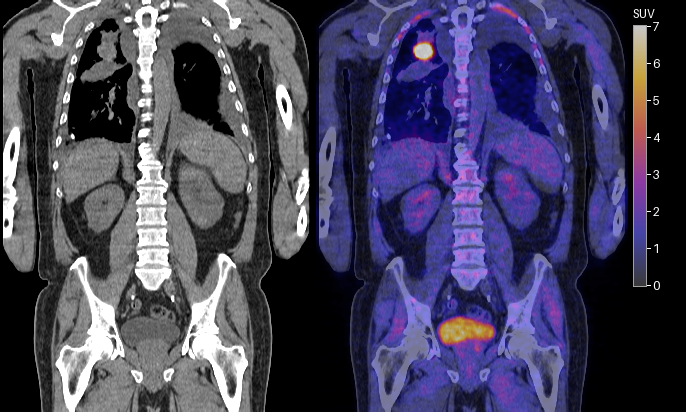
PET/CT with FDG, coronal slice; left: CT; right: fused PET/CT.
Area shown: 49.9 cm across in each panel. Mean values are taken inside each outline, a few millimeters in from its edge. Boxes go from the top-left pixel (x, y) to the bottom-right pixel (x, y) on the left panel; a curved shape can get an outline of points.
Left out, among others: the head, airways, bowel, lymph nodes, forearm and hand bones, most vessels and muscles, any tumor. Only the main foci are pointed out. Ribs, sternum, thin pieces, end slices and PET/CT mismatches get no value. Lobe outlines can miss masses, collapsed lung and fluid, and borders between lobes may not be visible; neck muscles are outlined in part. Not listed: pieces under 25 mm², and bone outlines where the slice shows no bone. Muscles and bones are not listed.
The plane lies in the back part of the trunk.
On this slice:
Urinary bladder: (121, 318) to (178, 344); peak SUV 6.7 in this picture
Left kidney: (179, 163) to (223, 226); SUVmean 1.6, similar to the liver
Right kidney: (84, 184) to (123, 231); SUVmean 1.8, similar to the liver
Liver: (61, 139) to (117, 201); SUVmean 1.6
Left lower lobe: (171, 43) to (232, 136); SUVmean 0.9, below the liver
Right lower lobe: (68, 66) to (133, 141); SUVmean 1.1, below the liver
Right upper lobe: outline (110, 19) (115, 24) (115, 29) (111, 27) (107, 31) (103, 27) (99, 29) (98, 38) (95, 44) (92, 45) (95, 47) (94, 53) (98, 58) (97, 61) (93, 57) (90, 60) (92, 63) (89, 66) (82, 66) (79, 74) (77, 69) (79, 68) (80, 58) (85, 50) (88, 37) (96, 28) (102, 25) (102, 22) and (116, 45) to (123, 61)
Spleen: (179, 129) to (246, 192); SUVmean 1.7, similar to the liver
Aorta: (153, 56) to (170, 143); SUVmean 1.3, below the liver
Left iliac vein: (164, 283) to (173, 289)
There is a focus of increased uptake in the chest, right of the midline, next to the right upper lobe (peak above SUV 7, the top of the scale), at (96, 39) to (118, 61). A focus of increased uptake lies in the lower neck or upper chest, left of the midline, at (175, 4) to (201, 18); peak SUV 4.3 in this picture. Focal uptake in the lower neck or upper chest, right of the midline, at (94, 11) to (111, 21): peak SUV 4.2 in this picture. A focus of increased uptake lies in the chest, right of the midline, next to a right rib and the right upper lobe, at (81, 30) to (88, 40); peak SUV 3.7 in this picture. A focus of increased uptake lies in the chest, left of the midline, next to a left rib, at (208, 26) to (213, 33); peak SUV 3.3 in this picture. A focus of increased uptake lies in the chest, left of the midline, at (216, 45) to (219, 46); peak SUV 2.6 in this picture.